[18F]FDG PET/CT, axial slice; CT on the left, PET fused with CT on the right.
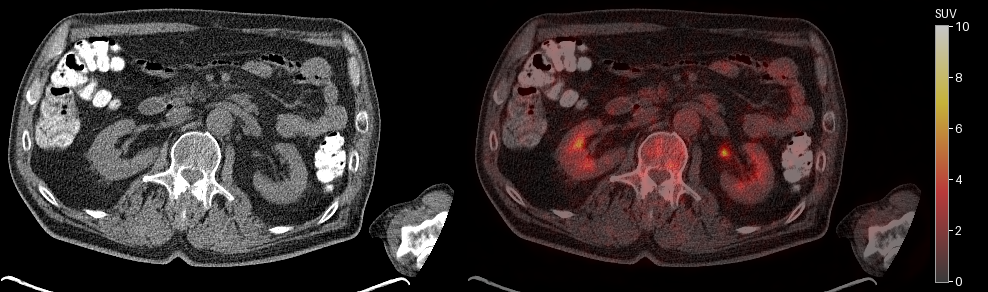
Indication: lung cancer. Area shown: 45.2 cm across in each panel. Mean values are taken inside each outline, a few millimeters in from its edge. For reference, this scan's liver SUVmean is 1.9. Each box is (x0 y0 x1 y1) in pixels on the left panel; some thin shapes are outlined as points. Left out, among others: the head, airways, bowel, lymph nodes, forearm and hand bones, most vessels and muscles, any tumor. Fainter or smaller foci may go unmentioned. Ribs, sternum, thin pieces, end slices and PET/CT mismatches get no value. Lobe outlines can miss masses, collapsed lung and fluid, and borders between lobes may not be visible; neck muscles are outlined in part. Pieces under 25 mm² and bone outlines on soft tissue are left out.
Abdominal level.
| Structure | Location | Uptake |
|---|---|---|
| left kidney | (252 144 307 203) | SUVmean about 1.7, similar to the liver |
| right kidney | (88 119 158 180) | SUVmean about 2.2, above the liver |
| pancreas | (171 85 196 103) | SUVmean about 1.3, below the liver |
| aorta | (206 108 233 133) | SUVmean about 1.5, below the liver |
| inferior vena cava | (166 107 190 120) | - |
| left deep back muscles | (192 199 261 250) | SUVmean about 0.6 |
| right deep back muscles | (105 188 178 243) | SUVmean about 0.6 |
| left psoas | (225 150 231 180) | - |
| right psoas | (155 150 164 166) | - |
| left humerus | (396 212 446 256) | SUVmean about 0.3 |
| vertebrae (parts of two levels) | outline 191,131 208,133 218,144 219,163 213,178 233,197 231,200 215,192 210,206 206,207 200,196 203,195 202,187 194,184 205,176 198,167 183,167 179,171 191,186 179,183 173,198 164,184 143,180 145,176 164,173 171,167 172,147 180,136 and (179 185 184 192) and (192 188 201 198) | SUVmean about 2.4 |
| right ribs | (23 130 30 149) and (40 185 56 204) and (86 210 104 217) | - |
| left ribs | (356 111 367 130) and (349 151 358 169) and (320 202 338 221) and (271 227 291 232) | - |
On PET there is increased uptake at (254 148 261 156), in or next to the left kidney (peak SUV 6.9 in this picture). On PET there is increased uptake at (106 138 116 148), in or next to the right kidney (peak SUV 5.8 in this picture).